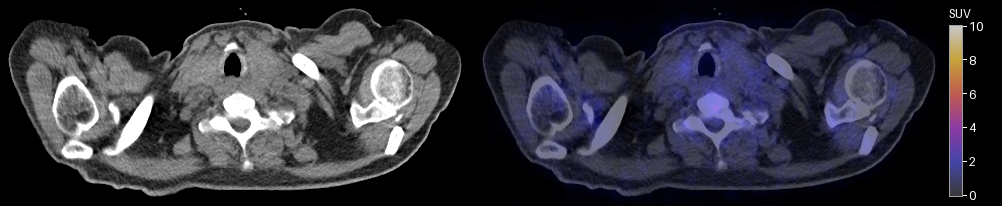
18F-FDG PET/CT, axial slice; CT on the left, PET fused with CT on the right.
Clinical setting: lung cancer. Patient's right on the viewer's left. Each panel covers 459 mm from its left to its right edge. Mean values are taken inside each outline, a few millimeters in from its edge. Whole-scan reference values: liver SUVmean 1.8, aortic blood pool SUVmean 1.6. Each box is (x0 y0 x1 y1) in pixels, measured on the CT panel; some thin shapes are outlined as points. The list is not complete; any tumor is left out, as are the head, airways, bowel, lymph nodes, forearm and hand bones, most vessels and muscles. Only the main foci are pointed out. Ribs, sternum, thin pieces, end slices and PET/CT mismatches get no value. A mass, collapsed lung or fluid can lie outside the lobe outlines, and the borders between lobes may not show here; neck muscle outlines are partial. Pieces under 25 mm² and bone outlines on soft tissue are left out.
Lower neck and top of the chest.
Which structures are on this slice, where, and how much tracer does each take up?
Structures:
- Right thyroid lobe: (209 61 218 74)
- Left deep back muscles: (250 132 281 163); SUVmean 0.7
- Right deep back muscles: (202 133 235 160); SUVmean 0.6
- Left clavicle: (292 53 320 80); SUVmean 0.8
- Right clavicle: outline 148,96 152,99 151,106 138,135 121,150 106,153 106,149 115,146 118,133; SUVmean 0.7
- Left humerus: (370 60 413 111); SUVmean 0.5
- Right humerus: (52 75 98 137); SUVmean 0.8
- Left scapula: (351 99 400 126) and (386 126 403 153); SUVmean 1.0
- Right scapula: (62 137 91 158) and (110 103 119 122); SUVmean 0.6
- Vertebrae (parts of two levels): (223 93 253 114) and outline 253,110 260,118 276,119 279,128 259,128 242,146 227,129 202,131 199,128 200,122 219,116 226,119 234,132 244,133 251,126 251,119 245,115; SUVmean 1.7
- Left rib: (268 111 293 122)